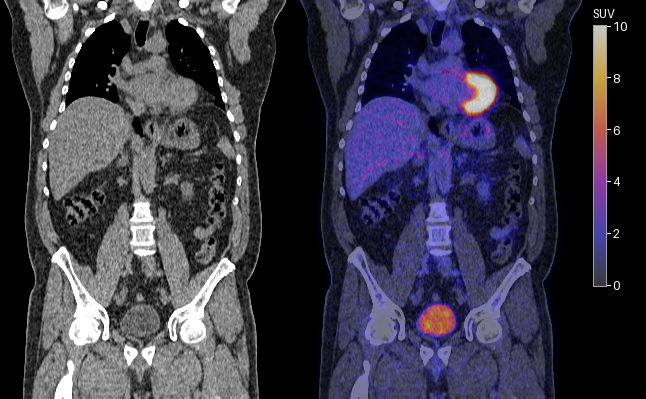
FDG PET/CT, coronal slice; CT on the left, PET fused with CT on the right.
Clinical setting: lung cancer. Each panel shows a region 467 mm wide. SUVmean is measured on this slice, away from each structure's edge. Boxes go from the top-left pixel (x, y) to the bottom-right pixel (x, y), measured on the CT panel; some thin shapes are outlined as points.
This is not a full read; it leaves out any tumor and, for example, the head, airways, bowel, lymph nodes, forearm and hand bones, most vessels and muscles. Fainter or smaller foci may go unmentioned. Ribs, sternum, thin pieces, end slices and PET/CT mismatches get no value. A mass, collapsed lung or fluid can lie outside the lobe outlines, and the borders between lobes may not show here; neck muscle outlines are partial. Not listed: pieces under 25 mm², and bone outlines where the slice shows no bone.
The plane lies in the middle of the trunk.
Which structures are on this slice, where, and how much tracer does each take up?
On this slice:
Left adrenal gland: (160, 155) to (167, 166)
Right adrenal gland: (117, 148) to (126, 166)
Urinary bladder: (120, 305) to (159, 334); peak SUV 8.1 in this picture
Left kidney: (180, 174) to (194, 198)
Liver: (49, 97) to (128, 199) and (132, 135) to (139, 145); SUVmean about 2.2
Right lower lobe: (98, 94) to (118, 102) and (133, 118) to (140, 136) and (65, 99) to (73, 106)
Right middle lobe: (65, 77) to (116, 100); SUVmean about 0.7, well below the liver
Left upper lobe: (165, 21) to (223, 108); SUVmean about 0.7, well below the liver
Right upper lobe: (70, 21) to (129, 78); SUVmean about 0.5, well below the liver
Spleen: (216, 137) to (234, 156)
Stomach: (155, 118) to (199, 149); SUVmean about 2.1, similar to the liver
Left thyroid lobe: (151, 19) to (153, 25)
Myocardium: (166, 77) to (196, 113); over SUV 10, where the scale ends
Left atrium: (127, 73) to (168, 106); SUVmean about 2.2, similar to the liver
Right atrium: (130, 101) to (139, 106)
Left ventricle: (165, 84) to (186, 106); SUVmean about 5.3, well above the liver
Aorta: (138, 146) to (154, 190) and (145, 37) to (166, 51); SUVmean about 2.0, similar to the liver
Left iliac artery: (155, 270) to (162, 274) and (168, 294) to (170, 299)
Right iliac artery: (113, 292) to (118, 299) and (121, 272) to (125, 276)
Left iliac vein: (144, 255) to (156, 276) and (159, 288) to (168, 302); SUVmean about 1.4, below the liver
Right iliac vein: (124, 253) to (131, 274) and (116, 288) to (125, 304); SUVmean about 1.5, below the liver
Inferior vena cava: (127, 101) to (144, 115)
Portal and splenic vein: (194, 150) to (201, 154)
Pulmonary artery: (126, 56) to (164, 74); SUVmean about 1.9, similar to the liver
Left gluteus medius: (218, 273) to (239, 323); SUVmean about 0.7
Right gluteus medius: (41, 264) to (60, 332); SUVmean about 0.7
Left gluteus minimus: (208, 281) to (222, 327); SUVmean about 0.7
Right gluteus minimus: (60, 273) to (73, 319); SUVmean about 0.7
Left iliopsoas: outline (159, 208) (163, 210) (168, 226) (182, 247) (187, 264) (188, 279) (191, 279) (207, 266) (217, 262) (214, 271) (203, 286) (189, 301) (179, 306) (176, 306) (171, 301) (171, 290) (169, 289) (169, 283) (165, 276) (160, 256) (157, 231) and (202, 333) to (215, 364); SUVmean about 0.8
Right iliopsoas: (72, 204) to (126, 304); SUVmean about 0.9
Left ilium and acetabulum: outline (224, 257) (234, 264) (234, 269) (223, 274) (215, 283) (203, 305) (203, 316) (190, 317) (181, 327) (178, 325) (175, 328) (175, 340) (173, 340) (168, 332) (169, 317) (178, 307) (189, 303) (195, 297) (215, 271) (219, 260); SUVmean about 1.0
Left pubic bone: (141, 347) to (153, 364); SUVmean about 1.2
Right ilium and acetabulum: outline (62, 245) (67, 249) (72, 269) (81, 284) (93, 299) (103, 307) (107, 315) (109, 334) (105, 340) (102, 338) (103, 328) (98, 323) (96, 325) (93, 319) (77, 319) (74, 316) (77, 302) (68, 275) (56, 261) (51, 259) (52, 255); SUVmean about 1.0
Right pubic bone: (124, 345) to (136, 364); SUVmean about 1.1
Left clavicle: (179, 0) to (187, 6)
Right clavicle: (98, 2) to (106, 8)
Left femur: (180, 318) to (204, 344); SUVmean about 0.5
Right femur: (68, 317) to (100, 346) and (54, 360) to (73, 398); SUVmean about 0.7
Left humerus: (223, 0) to (239, 12); SUVmean about 0.4
Right humerus: (43, 0) to (67, 18); SUVmean about 0.4
Right scapula: (74, 4) to (76, 10)
Vertebrae (parts of four levels): (129, 0) to (153, 10) and (130, 202) to (152, 220) and (130, 225) to (154, 244) and (134, 249) to (154, 256); SUVmean about 1.9
Right ribs: (104, 13) to (114, 21) and (85, 28) to (93, 35) and (76, 43) to (81, 51) and (69, 58) to (73, 66) and (65, 73) to (69, 80) and (62, 86) to (67, 93) and (59, 103) to (64, 111) and (49, 120) to (55, 128) and (43, 139) to (47, 147) and (43, 161) to (45, 169) and (44, 187) to (48, 194)
Left ribs: (178, 19) to (187, 25) and (197, 28) to (203, 36) and (208, 47) to (214, 55) and (213, 60) to (218, 68) and (218, 77) to (222, 85) and (221, 92) to (226, 102) and (227, 111) to (232, 121) and (233, 131) to (238, 139) and (237, 154) to (239, 162) and (237, 176) to (240, 184) and (232, 197) to (236, 203)